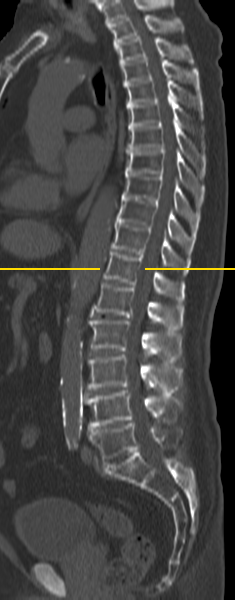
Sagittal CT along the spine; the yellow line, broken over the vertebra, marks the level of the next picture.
Level: T12.
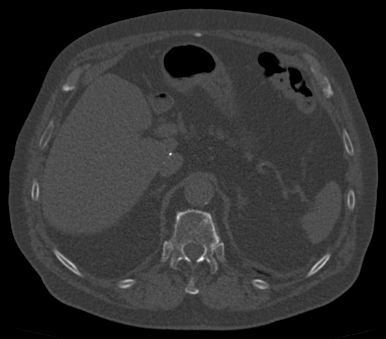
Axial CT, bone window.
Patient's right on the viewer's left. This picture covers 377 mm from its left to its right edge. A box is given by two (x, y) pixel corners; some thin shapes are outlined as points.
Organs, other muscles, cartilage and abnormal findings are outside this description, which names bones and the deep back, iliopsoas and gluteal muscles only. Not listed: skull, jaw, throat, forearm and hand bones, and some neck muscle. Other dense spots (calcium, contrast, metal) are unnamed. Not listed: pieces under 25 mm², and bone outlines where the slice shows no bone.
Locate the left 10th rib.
At (308, 252)-(330, 274).
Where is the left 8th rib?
At (343, 129)-(352, 154).
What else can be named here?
Right 11th rib: (117, 280)-(133, 287)
Part of T11: (185, 278)-(198, 293)
T12 vertebra: (170, 209)-(218, 273)
Right 8th rib: (40, 121)-(53, 145)
Right 12th rib: (162, 242)-(171, 260)
Left 11th rib: (253, 280)-(269, 288)
Left 9th rib: (348, 189)-(353, 208)
Right 9th rib: (31, 180)-(38, 199)
Right 10th rib: (54, 248)-(79, 274)
Right deep back muscles: (126, 272)-(182, 307)
Left deep back muscles: (200, 272)-(258, 307)
Left 12th rib: (216, 244)-(223, 259)